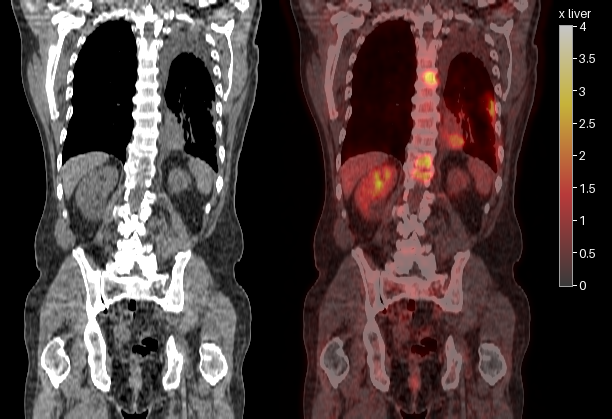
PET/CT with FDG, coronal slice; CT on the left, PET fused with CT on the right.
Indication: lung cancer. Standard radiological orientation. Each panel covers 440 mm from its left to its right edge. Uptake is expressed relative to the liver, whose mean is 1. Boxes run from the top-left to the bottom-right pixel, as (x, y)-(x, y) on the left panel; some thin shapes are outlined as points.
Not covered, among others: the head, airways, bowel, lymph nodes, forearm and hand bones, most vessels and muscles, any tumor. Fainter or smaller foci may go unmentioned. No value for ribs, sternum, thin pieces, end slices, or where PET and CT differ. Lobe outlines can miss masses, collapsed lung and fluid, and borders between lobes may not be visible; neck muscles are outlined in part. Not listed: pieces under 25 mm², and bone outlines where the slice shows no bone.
The plane lies in the back part of the trunk.
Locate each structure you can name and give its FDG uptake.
Structures:
Left kidney: (168, 169)-(189, 190)
Right kidney: (75, 166)-(117, 215); about 1.4 x liver
Liver: (62, 153)-(108, 199); mean uptake on this slice 0.9 times the whole liver's mean
Lower lobe of the right lung: (62, 56)-(136, 162); about 0.3 x liver
Upper lobe of the right lung: (75, 22)-(135, 74); about 0.3 x liver
Spleen: (189, 159)-(212, 193); about 0.8 x liver
Aorta: (165, 109)-(177, 133)
Left paraspinal muscles: (146, 209)-(174, 259) and (153, 0)-(169, 15); about 0.3 x liver
Right paraspinal muscles: (126, 0)-(143, 12); about 0.4 x liver
Left gluteus maximus: (215, 297)-(232, 340) and (197, 403)-(210, 418)
Left gluteus medius: (185, 256)-(225, 343); about 0.3 x liver
Right gluteus medius: (42, 256)-(80, 340); about 0.3 x liver
Right psoas muscle: (112, 188)-(120, 205)
Left iliac bone: (167, 250)-(190, 312); about 0.5 x liver
Left pelvic bone: (162, 335)-(182, 390); about 0.4 x liver
Right iliac bone and ischium: outline (78, 247) (82, 250) (84, 259) (92, 271) (99, 272) (99, 296) (104, 309) (99, 309) (94, 318) (104, 341) (104, 368) (109, 378) (109, 390) (100, 390) (91, 377) (88, 350) (83, 340) (88, 321) (86, 285) (80, 266) (72, 252) (72, 250) (77, 250); about 0.5 x liver
Sacrum: (101, 269)-(167, 309); about 0.6 x liver
Left clavicle: (200, 0)-(215, 5)
Right clavicle: (66, 0)-(91, 12); about 0.4 x liver
Left femur: (200, 344)-(226, 387); about 0.1 x liver
Right femur: (41, 338)-(69, 387); about 0.2 x liver
Right humerus: (48, 3)-(57, 8)
Left scapula: outline (230, 19) (233, 22) (229, 38) (232, 50) (232, 74) (229, 93) (224, 99) (224, 94) (227, 93) (229, 87) (230, 47) (225, 34) (219, 33) (218, 30) (213, 30) (211, 25) (213, 22) (218, 28) (223, 28) and (230, 0)-(248, 12); about 0.3 x liver
Right scapula: outline (60, 9) (68, 9) (68, 12) (75, 16) (76, 19) (83, 16) (83, 21) (81, 27) (72, 27) (68, 31) (60, 47) (60, 55) (58, 56) (52, 84) (55, 108) (58, 113) (57, 118) (53, 121) (50, 115) (45, 81) (49, 50) (58, 40) (58, 31) (54, 27) (52, 19) (56, 13) (60, 12); about 0.4 x liver
Vertebrae (parts of 17 levels): (145, 6)-(152, 12) and (124, 9)-(172, 24) and (137, 22)-(143, 40) and (154, 25)-(160, 37) and (138, 41)-(156, 55) and (138, 56)-(157, 71) and (138, 72)-(156, 83) and (136, 84)-(158, 99) and (135, 100)-(158, 115) and (135, 116)-(158, 133) and (130, 131)-(156, 152) and (125, 150)-(154, 171) and (125, 169)-(153, 187) and (124, 188)-(128, 199) and (142, 191)-(155, 205) and (113, 203)-(144, 237) and (144, 203)-(150, 218) and (140, 209)-(142, 218) and (118, 222)-(123, 234) and (124, 231)-(141, 249) and outline (118, 241) (120, 241) (120, 246) (123, 247) (124, 253) (131, 253) (136, 247) (142, 256) (150, 256) (152, 253) (150, 265) (146, 265) (145, 262) (138, 262) (137, 259) (134, 259) (133, 262) (125, 262) (125, 256) (118, 252) and (143, 247)-(147, 249) and (148, 247)-(151, 252) and (106, 256)-(129, 271) and (141, 256)-(156, 271); about 0.9 x liver outside the foci
Right ribs: (94, 9)-(124, 24) and (132, 25)-(136, 33) and (78, 38)-(84, 46) and (137, 38)-(139, 46) and (70, 53)-(76, 65) and (67, 72)-(72, 83) and (66, 88)-(72, 99) and (67, 106)-(71, 118) and (60, 131)-(65, 143) and (57, 153)-(60, 171) and (57, 184)-(61, 199) and (63, 209)-(66, 218)
Left ribs: (176, 16)-(191, 21) and (162, 28)-(169, 33) and (206, 34)-(213, 46) and (157, 38)-(162, 49) and (211, 50)-(218, 62) and (214, 66)-(219, 77) and (216, 84)-(221, 96) and (216, 103)-(221, 115) and (216, 122)-(221, 133) and (219, 147)-(224, 162) and (217, 178)-(221, 190) and (206, 206)-(209, 212)
Increased uptake in or close to the right kidney lies at (96, 172)-(103, 190) and (107, 172)-(109, 177); highest among them: up to 2.9 x liver.
Focal uptake at the edge of the spine, at (145, 72)-(159, 83): up to 2.9 x liver. Focal uptake in the spine, at (139, 156)-(150, 168): up to 2.8 x liver. There is a focus of increased uptake in the chest, left of the midline, next to a left rib (up to 2.3 x liver), at (208, 94)-(215, 121). A focus of increased uptake lies in the spine, at (141, 172)-(149, 177); up to 2.3 x liver. A focus of increased uptake lies in the chest, left of the midline, at (170, 134)-(185, 146); up to 2.1 x liver. Focal uptake in the spine, at (136, 172)-(139, 174): up to 2.1 x liver. Uptake next to a vertebra can come from degenerative change or muscle, though infection, inflammation or a tumor can look alike.